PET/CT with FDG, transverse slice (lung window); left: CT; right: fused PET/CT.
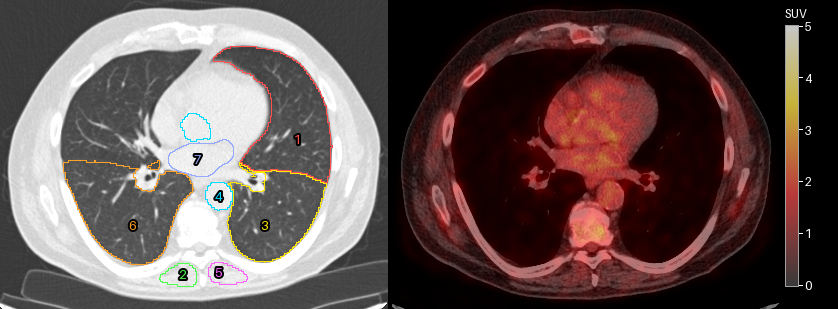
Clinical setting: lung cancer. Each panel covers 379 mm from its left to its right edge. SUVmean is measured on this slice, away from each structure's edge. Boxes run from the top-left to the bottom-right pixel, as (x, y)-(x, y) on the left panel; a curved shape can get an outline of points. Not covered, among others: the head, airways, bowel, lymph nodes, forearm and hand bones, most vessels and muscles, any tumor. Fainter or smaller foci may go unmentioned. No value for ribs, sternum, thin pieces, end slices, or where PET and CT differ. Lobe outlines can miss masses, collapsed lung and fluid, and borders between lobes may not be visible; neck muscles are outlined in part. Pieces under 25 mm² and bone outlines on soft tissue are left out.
Thoracic level.
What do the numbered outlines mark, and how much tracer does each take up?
1: left upper lobe, SUVmean 0.3
2: right deep back muscles, SUVmean 0.9
3: left lower lobe, SUVmean 0.4
4: aorta, SUVmean 1.9
5: left deep back muscles, SUVmean 0.7
6: right lower lobe, SUVmean 0.4
7: left atrium, SUVmean 1.9
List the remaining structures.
Right middle lobe: (60, 49)-(199, 167); SUVmean 0.3
Myocardium: (215, 81)-(270, 147); SUVmean 1.0
Right atrium: (151, 91)-(182, 142); SUVmean 1.7
Left ventricle: (213, 96)-(257, 140)
Right ventricle: (185, 71)-(241, 111); SUVmean 1.6
Left scapula: (346, 169)-(356, 192)
Right scapula: (40, 186)-(56, 222)
Sternum: (177, 26)-(212, 44)
Vertebrae (parts of two levels): (179, 210)-(216, 246) and (182, 253)-(218, 267) and (200, 274)-(204, 286); SUVmean 2.3
Right ribs: (71, 65)-(92, 85) and (51, 114)-(61, 145) and outline (62, 183) (67, 186) (90, 238) (119, 267) (146, 267) (171, 256) (176, 253) (178, 241) (182, 246) (180, 253) (156, 273) (119, 275) (100, 261) (83, 239) (63, 198)
Left ribs: (319, 79)-(335, 110) and (331, 139)-(341, 170) and outline (321, 217) (320, 230) (307, 249) (283, 269) (254, 272) (237, 265) (219, 251) (221, 249) (251, 263) (275, 262) (295, 250)